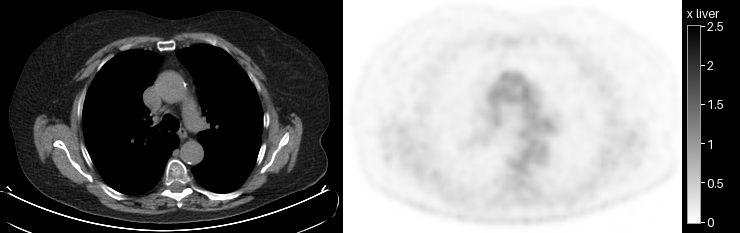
18F-FDG PET/CT, axial view; left: CT; right: PET, darker meaning more uptake.
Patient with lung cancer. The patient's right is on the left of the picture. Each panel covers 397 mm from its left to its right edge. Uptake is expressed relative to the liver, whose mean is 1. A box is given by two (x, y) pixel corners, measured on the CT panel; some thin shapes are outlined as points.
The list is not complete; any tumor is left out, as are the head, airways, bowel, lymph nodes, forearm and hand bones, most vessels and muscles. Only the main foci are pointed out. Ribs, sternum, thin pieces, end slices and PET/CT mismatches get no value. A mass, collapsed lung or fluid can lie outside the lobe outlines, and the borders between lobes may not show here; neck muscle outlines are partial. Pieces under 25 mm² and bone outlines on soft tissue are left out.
Thoracic level.
Left lower lobe (192, 156)-(251, 192): mean uptake 0.2 times the liver's. The right lower lobe is at outline (174, 135) (177, 136) (177, 146) (172, 149) (165, 161) (158, 180) (146, 191) (134, 194) (145, 187) (147, 181) (161, 165). Left upper lobe (177, 44)-(263, 166): mean uptake 0.2 times the liver's. Right upper lobe (83, 51)-(174, 194): mean uptake 0.2 times the liver's. The aorta is at (156, 71)-(185, 102) and (181, 140)-(204, 165), mean uptake 0.8 times the liver's. Pulmonary artery at (183, 101)-(200, 129). Left deep back muscles, (183, 195)-(208, 207), mean uptake 0.4 times the liver's. Right deep back muscles: (146, 197)-(174, 208). Left scapula at (261, 134)-(288, 172). The right scapula is at (54, 140)-(92, 181). Sternum: (157, 41)-(174, 51). Vertebrae (parts of two levels) (165, 160)-(188, 184) and (161, 189)-(191, 200) and (177, 202)-(181, 206): mean uptake 0.7 times the liver's. The right ribs are at (98, 57)-(110, 69) and (78, 96)-(83, 117) and (82, 148)-(91, 167) and (103, 185)-(124, 199). Left ribs at (250, 75)-(259, 91) and (263, 114)-(268, 127) and (257, 145)-(265, 164) and outline (191, 184) (210, 193) (229, 194) (236, 192) (239, 194) (231, 198) (211, 199) (192, 188).